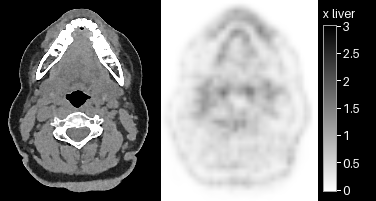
[18F]FDG PET/CT, axial slice; CT on the left, PET in inverted gray scale on the right.
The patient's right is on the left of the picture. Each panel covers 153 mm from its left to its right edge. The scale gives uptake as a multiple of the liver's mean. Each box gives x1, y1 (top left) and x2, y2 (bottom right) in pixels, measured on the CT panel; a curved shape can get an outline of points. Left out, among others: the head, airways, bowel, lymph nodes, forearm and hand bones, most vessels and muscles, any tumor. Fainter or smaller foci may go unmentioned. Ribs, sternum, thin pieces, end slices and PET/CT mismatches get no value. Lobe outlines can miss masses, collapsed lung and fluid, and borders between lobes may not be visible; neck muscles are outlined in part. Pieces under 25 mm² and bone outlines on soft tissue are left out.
Level of the middle cervical spine.
| Structure | Location | Uptake |
|---|---|---|
| cervical vertebra | x1=51 y1=112 x2=91 y2=144 and x1=84 y1=117 x2=103 y2=142 | mean uptake 0.9 times the liver's |
There is a focus of increased uptake at the level of the middle of the neck, left of the midline, in front of the spine (peak uptake 1.5 times the liver's mean), at x1=85 y1=88 x2=91 y2=93.